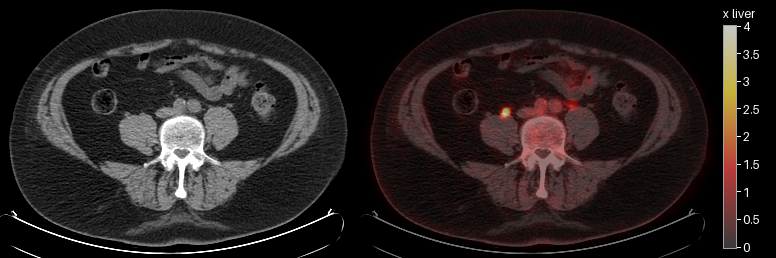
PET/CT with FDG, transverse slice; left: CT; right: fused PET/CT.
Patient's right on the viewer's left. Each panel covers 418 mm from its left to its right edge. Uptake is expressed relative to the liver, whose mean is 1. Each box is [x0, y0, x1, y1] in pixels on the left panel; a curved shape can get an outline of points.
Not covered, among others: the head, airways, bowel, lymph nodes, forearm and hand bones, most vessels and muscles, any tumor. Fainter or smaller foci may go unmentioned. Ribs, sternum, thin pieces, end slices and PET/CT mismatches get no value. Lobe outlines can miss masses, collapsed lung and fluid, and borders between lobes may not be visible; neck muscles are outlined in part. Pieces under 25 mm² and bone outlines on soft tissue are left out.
Abdomen.
Left common iliac artery: [187, 99, 200, 112]. Right common iliac artery at [174, 99, 185, 110]. IVC: [158, 108, 171, 115]. Left paraspinal muscles, [187, 166, 234, 208], about 0.3 x liver. Right paraspinal muscles, [127, 169, 176, 208], about 0.3 x liver. Left psoas muscle, [205, 108, 235, 148], about 0.2 x liver. Right psoas muscle [121, 116, 156, 152]: about 0.3 x liver. Vertebra outline 179,117 189,117 199,122 203,130 202,151 218,162 205,160 197,169 191,160 187,162 182,179 184,197 176,195 180,170 175,159 170,162 168,169 160,161 144,166 162,152 160,138 163,126: about 0.8 x liver.
There is also increased uptake at [140, 108, 148, 116] (peak above the display maximum of 4 x liver), outside the named organs.